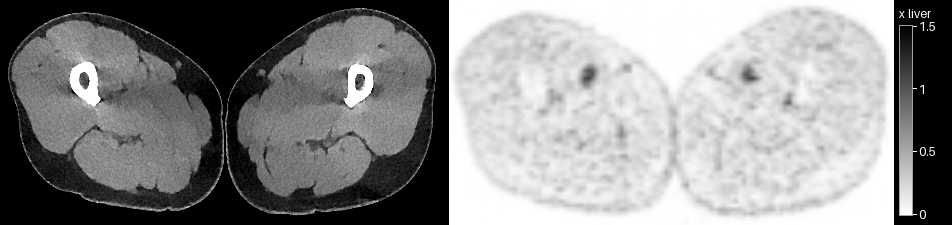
FDG PET/CT, transverse slice; left: CT; right: PET, darker meaning more uptake.
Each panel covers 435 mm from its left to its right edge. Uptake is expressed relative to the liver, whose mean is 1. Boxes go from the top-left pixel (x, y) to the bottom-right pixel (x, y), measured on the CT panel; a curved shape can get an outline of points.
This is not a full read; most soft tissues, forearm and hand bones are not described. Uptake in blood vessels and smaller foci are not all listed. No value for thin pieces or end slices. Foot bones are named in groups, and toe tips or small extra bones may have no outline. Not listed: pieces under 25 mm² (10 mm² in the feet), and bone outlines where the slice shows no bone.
Thighs.
Outlined structures:
- Left femur: (346, 62) to (374, 107); mean uptake 0.1 times the liver's
- Right femur: (70, 60) to (99, 105); mean uptake 0.1 times the liver's